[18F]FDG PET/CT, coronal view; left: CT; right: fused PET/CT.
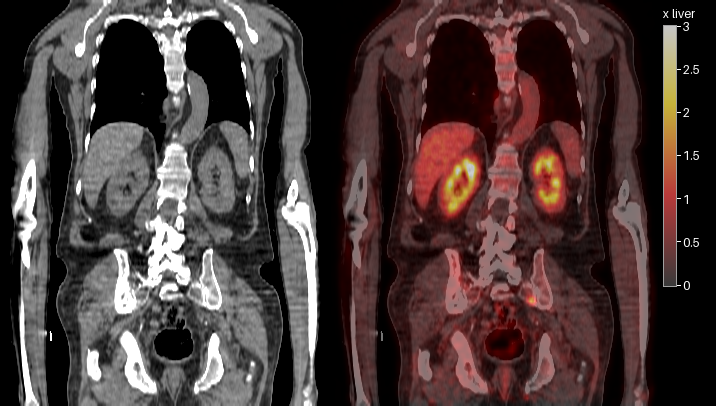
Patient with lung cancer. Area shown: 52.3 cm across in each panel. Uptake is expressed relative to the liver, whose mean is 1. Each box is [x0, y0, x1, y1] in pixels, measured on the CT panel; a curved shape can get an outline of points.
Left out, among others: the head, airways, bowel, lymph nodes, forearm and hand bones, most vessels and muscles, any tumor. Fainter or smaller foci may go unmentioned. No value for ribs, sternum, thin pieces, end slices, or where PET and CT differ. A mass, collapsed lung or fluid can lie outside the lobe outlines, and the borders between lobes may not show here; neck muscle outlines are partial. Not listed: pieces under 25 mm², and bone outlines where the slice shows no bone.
The plane lies in the back part of the trunk.
Structures:
Left kidney: [197, 147, 235, 211]; mean uptake 1.5 times the liver's
Right kidney: [106, 153, 149, 214]; mean uptake 1.8 times the liver's
Liver: [83, 122, 143, 208]; here 1.1 times the whole liver's mean
Left lower lobe: [186, 25, 249, 130]; mean uptake 0.2 times the liver's
Right lower lobe: [90, 31, 166, 149]; mean uptake 0.2 times the liver's
Left upper lobe: outline 198,22 219,22 220,25 223,25 223,27 226,28 230,36 228,36 227,33 221,33 221,31 218,30 217,27 213,27 212,24 207,27 206,24 198,24
Right upper lobe: [106, 19, 145, 40]; mean uptake 0.2 times the liver's
Spleen: [219, 122, 248, 177]; mean uptake 0.6 times the liver's
Aorta: [180, 72, 209, 143]; mean uptake 0.7 times the liver's
Left deep back muscles: [185, 225, 208, 252] and [172, 0, 193, 15]; mean uptake 0.3 times the liver's
Right deep back muscles: [141, 0, 164, 18]; mean uptake 0.3 times the liver's
Left gluteus maximus: [237, 281, 266, 358]; mean uptake 0.3 times the liver's
Right gluteus maximus: [78, 306, 99, 346]; mean uptake 0.3 times the liver's
Left gluteus medius: [213, 253, 234, 302] and [228, 309, 231, 314]; mean uptake 0.3 times the liver's
Right gluteus medius: [82, 253, 117, 318]; mean uptake 0.3 times the liver's
Left psoas: [189, 184, 203, 214]; mean uptake 0.2 times the liver's
Right psoas: [136, 184, 155, 224]; mean uptake 0.3 times the liver's
Left hip bone: [194, 334, 223, 393]; mean uptake 0.4 times the liver's
Left ilium: [199, 250, 220, 308]; mean uptake 0.5 times the liver's
Right hip bone: [120, 331, 156, 393]; mean uptake 0.5 times the liver's
Right ilium: [114, 250, 132, 314]; mean uptake 0.5 times the liver's
Sacrum: [132, 275, 160, 308] and [159, 284, 181, 299] and [189, 281, 205, 305] and [176, 275, 189, 283]; mean uptake 0.6 times the liver's
Left femur: [247, 375, 250, 380]
Right femur: [87, 350, 99, 380]
Left humerus: [282, 181, 298, 218]; mean uptake 0.1 times the liver's
Right humerus: [14, 159, 36, 230]; mean uptake 0.1 times the liver's
Left scapula: outline 221,0 236,3 238,8 242,9 248,27 252,31 255,31 256,43 251,43 240,12 236,8 230,8 226,2 221,2
Right scapula: outline 101,0 110,0 110,2 107,3 105,8 99,12 97,18 86,28 83,55 76,55 77,44 81,44 84,40 84,28 89,19 93,19 97,15 96,9 98,12 103,5
Vertebrae (parts of 14 levels): [166, 0, 170, 2] and [164, 9, 171, 18] and [146, 12, 190, 27] and [161, 31, 182, 52] and [164, 50, 184, 68] and [165, 69, 183, 83] and [169, 84, 181, 90] and [170, 144, 182, 152] and [160, 153, 189, 171] and [158, 175, 189, 196] and [157, 197, 163, 205] and [178, 200, 185, 211] and [146, 215, 176, 249] and [176, 215, 182, 230] and [173, 234, 183, 249] and outline 153,237 158,247 168,244 171,252 180,256 179,264 175,264 174,261 172,264 171,259 164,252 158,259 157,268 155,268 153,264 155,250 150,249 147,252 150,249 and [138, 247, 141, 252] and [148, 256, 152, 264] and [180, 256, 183, 261] and [152, 259, 186, 274]; mean uptake 0.7 times the liver's
Right ribs: [105, 16, 146, 27] and [154, 31, 160, 43] and [96, 34, 102, 46] and [92, 56, 98, 68] and [92, 78, 95, 93] and [91, 103, 94, 118] and [85, 134, 88, 149] and [76, 181, 79, 193]
Left ribs: [204, 9, 217, 15] and [191, 12, 198, 18] and [226, 22, 234, 33] and [180, 28, 189, 36] and [237, 37, 242, 49] and [241, 62, 245, 77] and [246, 94, 250, 108] and [250, 122, 253, 140] and [250, 156, 253, 171] and [246, 197, 250, 202]
On PET there is increased uptake at [210, 191, 225, 202], [212, 156, 221, 171] and [222, 178, 227, 186], in or next to the left kidney (highest among them: peak uptake 2.6 times the liver's mean). On PET there is increased uptake at [116, 166, 130, 190], [119, 197, 126, 208] and [132, 159, 143, 183], in or next to the right kidney (highest among them: peak over 3 x liver, where the scale ends).